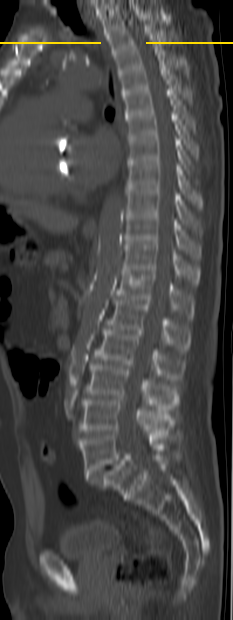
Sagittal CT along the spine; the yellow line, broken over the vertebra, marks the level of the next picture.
Level: T2.
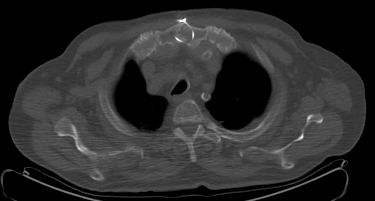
Transverse CT slice, bone window.
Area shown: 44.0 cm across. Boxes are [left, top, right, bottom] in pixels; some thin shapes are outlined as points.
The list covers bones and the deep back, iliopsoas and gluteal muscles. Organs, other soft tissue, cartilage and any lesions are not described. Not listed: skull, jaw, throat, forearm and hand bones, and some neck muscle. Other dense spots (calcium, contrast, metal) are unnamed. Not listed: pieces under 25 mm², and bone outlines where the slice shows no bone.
| Structure | Location |
|---|---|
| T2 | [173, 100, 202, 123] and [181, 137, 195, 161] |
| part of T3 | [192, 125, 219, 142] and [174, 128, 184, 136] |
| left rib 1 | [223, 35, 236, 52] |
| left rib 2 | [255, 48, 271, 71] |
| left rib 3 | outline 269,113 272,113 272,116 264,129 254,132 249,139 243,141 221,136 208,127 208,124 212,123 220,132 225,130 233,133 249,132 257,128 |
| right rib 1 | [129, 44, 138, 55] |
| right rib 2 | outline 102,95 105,96 114,116 127,127 131,134 119,130 108,119 102,107 |
| sternum | [154, 20, 208, 47] |
| left clavicle | [201, 48, 212, 58] |
| left scapula | outline 311,113 319,113 322,121 310,122 305,127 303,137 285,149 284,156 293,164 291,167 284,167 277,154 257,148 249,149 254,146 269,151 284,147 300,135 306,117 |
| right scapula | outline 63,117 71,121 91,150 99,153 123,151 127,146 138,146 134,147 143,150 143,157 139,152 129,150 115,154 115,157 107,155 107,158 90,159 78,151 70,136 56,133 55,125 and [91, 169, 103, 179] |
| left paraspinal muscles | [196, 139, 221, 160] |
| right paraspinal muscles | [159, 139, 186, 162] |